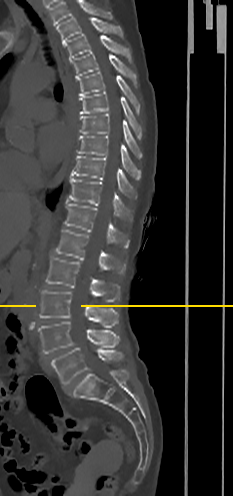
Sagittal CT along the spine; the yellow line, broken over the vertebra, marks the level of the next picture.
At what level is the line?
The slice is at L3.
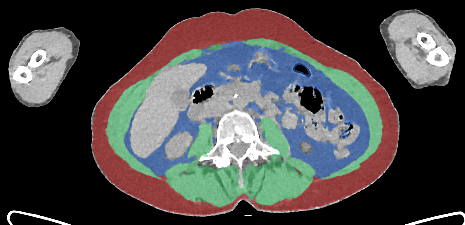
Transverse CT slice, soft-tissue window, with three tissues tinted.
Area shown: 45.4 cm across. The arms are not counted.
Cross-sectional areas at the third lumbar vertebra:
Green: skeletal muscle, 103 cm²
Blue: visceral fat, 89 cm²
Red: subcutaneous fat, 133 cm²